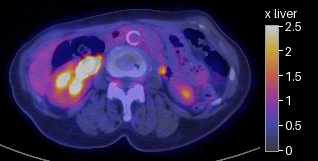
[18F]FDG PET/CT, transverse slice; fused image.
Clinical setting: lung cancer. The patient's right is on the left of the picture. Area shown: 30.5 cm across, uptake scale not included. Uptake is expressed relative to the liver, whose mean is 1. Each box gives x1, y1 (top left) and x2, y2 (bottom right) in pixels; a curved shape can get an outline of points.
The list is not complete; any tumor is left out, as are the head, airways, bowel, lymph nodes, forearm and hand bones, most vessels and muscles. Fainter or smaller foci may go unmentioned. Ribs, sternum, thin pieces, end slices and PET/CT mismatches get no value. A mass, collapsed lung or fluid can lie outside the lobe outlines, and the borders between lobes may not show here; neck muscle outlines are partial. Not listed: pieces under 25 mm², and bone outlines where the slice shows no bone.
Abdominal level.
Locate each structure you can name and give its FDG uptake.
| Structure | Location | Uptake |
|---|---|---|
| left kidney | x1=169 y1=79 x2=193 y2=104 | mean uptake 1.3 times the liver's |
| right kidney | x1=47 y1=61 x2=90 y2=104 | mean uptake 2.1 times the liver's |
| liver | x1=29 y1=41 x2=58 y2=95 | here 0.9 times the whole liver's mean |
| aorta | x1=126 y1=31 x2=141 y2=44 | - |
| left deep back muscles | x1=133 y1=97 x2=175 y2=134 | mean uptake 0.3 times the liver's |
| right deep back muscles | x1=78 y1=97 x2=120 y2=131 | mean uptake 0.4 times the liver's |
| left psoas | x1=151 y1=66 x2=160 y2=86 | - |
| right psoas | x1=93 y1=63 x2=103 y2=84 | - |
| vertebrae (parts of two levels) | x1=106 y1=49 x2=144 y2=76 and x1=107 y1=83 x2=115 y2=97 and x1=135 y1=84 x2=144 y2=101 and x1=112 y1=88 x2=137 y2=120 | - |
| left rib | x1=213 y1=99 x2=220 y2=104 | - |
Increased uptake in or close to the right kidney lies at x1=56 y1=72 x2=70 y2=87 and x1=69 y1=55 x2=101 y2=94; brightest of these: peak above 2.5 times the liver's mean, the top of the scale.